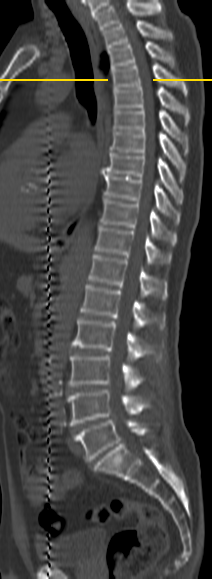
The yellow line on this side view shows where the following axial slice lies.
The line runs through the body of T4.
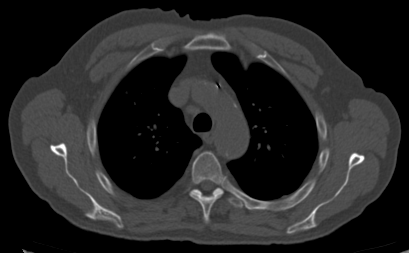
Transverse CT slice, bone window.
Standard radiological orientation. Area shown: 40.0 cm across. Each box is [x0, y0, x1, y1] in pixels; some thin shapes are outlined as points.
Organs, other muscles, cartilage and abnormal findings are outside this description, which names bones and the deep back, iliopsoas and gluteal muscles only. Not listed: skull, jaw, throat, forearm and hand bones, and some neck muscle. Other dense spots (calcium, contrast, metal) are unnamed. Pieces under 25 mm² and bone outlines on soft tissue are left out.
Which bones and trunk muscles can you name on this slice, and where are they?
T4: [193, 151, 222, 183] and outline 191,191 202,196 212,196 222,191 222,194 210,207 207,221 205,221 203,215 202,205 198,200 191,197. The part of T5 is at [230, 198, 241, 206] and [213, 188, 222, 194]. Sternum at [185, 32, 229, 50]. The left scapula is at outline 352,153 360,154 364,159 350,170 340,192 318,208 315,225 287,232 289,226 305,218 315,207 335,194 346,178. The right scapula is at outline 60,143 66,146 67,169 78,185 99,204 119,215 121,226 108,219 87,215 92,208 91,200 66,173 64,160 50,148. Left paraspinal muscles at [213, 201, 244, 221]. The right paraspinal muscles are at [170, 201, 201, 221]. Right ribs at [126, 42, 159, 69] and [88, 121, 95, 155] and [97, 171, 113, 194]. Left ribs at [270, 56, 287, 75] and [316, 113, 326, 140] and [319, 150, 327, 172] and outline 224,177 248,196 250,207 251,199 278,202 292,196 308,182 312,181 313,186 306,197 285,209 249,208 223,187.